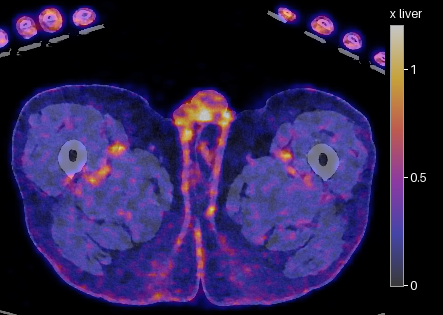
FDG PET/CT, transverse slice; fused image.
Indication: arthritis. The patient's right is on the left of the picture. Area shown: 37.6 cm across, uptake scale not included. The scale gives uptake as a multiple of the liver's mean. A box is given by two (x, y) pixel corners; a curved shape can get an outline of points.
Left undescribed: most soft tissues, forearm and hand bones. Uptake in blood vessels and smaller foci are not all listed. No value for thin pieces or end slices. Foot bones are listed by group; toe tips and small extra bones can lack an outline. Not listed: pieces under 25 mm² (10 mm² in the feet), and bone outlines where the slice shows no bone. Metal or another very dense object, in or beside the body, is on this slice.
Thigh level.
[{"structure": "left gluteus maximus", "location": "(306, 223)-(335, 259)", "uptake": "mean uptake 0.2 times the liver's"}, {"structure": "right gluteus maximus", "location": "(58, 217)-(98, 266)", "uptake": "mean uptake 0.2 times the liver's"}, {"structure": "left femur", "location": "(308, 141)-(339, 180)", "uptake": "mean uptake 0.1 times the liver's"}, {"structure": "right femur", "location": "(57, 138)-(87, 175)", "uptake": "mean uptake 0.1 times the liver's"}]
Focal uptake between the thighs, at (175, 99)-(231, 140): peak above 1.2 times the liver's mean, the top of the scale.